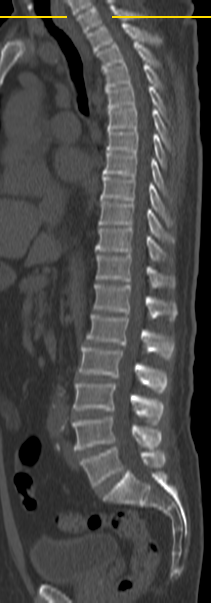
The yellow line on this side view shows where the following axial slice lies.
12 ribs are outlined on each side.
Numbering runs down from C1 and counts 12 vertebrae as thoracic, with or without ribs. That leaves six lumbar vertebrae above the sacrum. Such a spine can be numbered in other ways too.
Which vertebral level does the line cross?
The line runs through the body of T1.
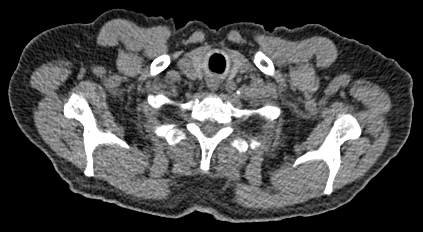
Axial CT, soft-tissue window.
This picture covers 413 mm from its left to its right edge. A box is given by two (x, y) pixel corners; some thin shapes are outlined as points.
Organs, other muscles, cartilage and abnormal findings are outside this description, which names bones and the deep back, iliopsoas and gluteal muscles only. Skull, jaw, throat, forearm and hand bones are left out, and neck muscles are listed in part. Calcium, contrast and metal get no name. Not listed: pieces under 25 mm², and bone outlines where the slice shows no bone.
T1 vertebra at (192, 98)-(230, 122) and outline (188, 124) (197, 127) (208, 138) (226, 127) (231, 129) (211, 150) (207, 169) (201, 168) (203, 150) (197, 136) (189, 131). Part of T2 at (168, 129)-(184, 143) and (232, 138)-(247, 151). Left 1st rib: (254, 107)-(279, 118) and (232, 108)-(250, 116). Left 2nd rib: (250, 141)-(256, 147). The right 1st rib is at (149, 96)-(170, 108) and (182, 104)-(189, 109). Right 2nd rib: (157, 124)-(174, 135). The left clavicle is at (254, 52)-(274, 75). Right clavicle at (150, 55)-(170, 75). The left scapula is at outline (342, 114) (349, 114) (356, 120) (360, 133) (340, 145) (339, 168) (330, 192) (326, 193) (329, 176) (326, 164) (319, 160) (296, 163) (319, 146). The right scapula is at outline (79, 93) (85, 96) (99, 127) (132, 146) (130, 149) (113, 141) (99, 145) (92, 153) (92, 175) (85, 173) (83, 126) (64, 114) (71, 96). The left deep back muscles are at (212, 143)-(240, 174). Right deep back muscles: (171, 138)-(199, 168).